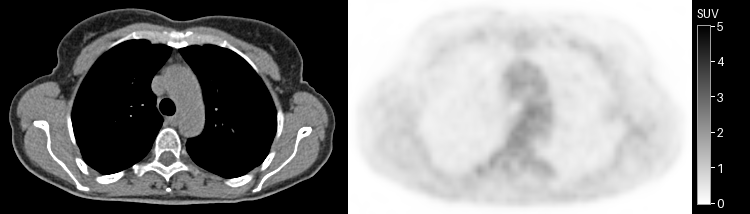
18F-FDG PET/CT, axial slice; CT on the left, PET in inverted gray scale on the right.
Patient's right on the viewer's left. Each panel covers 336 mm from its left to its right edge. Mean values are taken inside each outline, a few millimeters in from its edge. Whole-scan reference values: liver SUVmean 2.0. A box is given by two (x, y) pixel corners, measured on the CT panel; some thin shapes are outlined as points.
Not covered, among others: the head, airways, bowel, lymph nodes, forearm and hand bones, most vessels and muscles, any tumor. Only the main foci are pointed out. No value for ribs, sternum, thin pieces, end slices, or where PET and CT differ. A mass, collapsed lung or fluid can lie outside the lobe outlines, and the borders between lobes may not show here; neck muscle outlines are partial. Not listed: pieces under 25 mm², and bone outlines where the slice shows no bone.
The slice passes through the chest.
| Structure | Location | Uptake |
|---|---|---|
| left lower lobe | (207, 169)-(243, 177) | - |
| left upper lobe | (181, 46)-(275, 173) | SUVmean about 0.4, well below the liver |
| right upper lobe | (72, 40)-(169, 174) | SUVmean about 0.4, well below the liver |
| aorta | (165, 66)-(204, 136) | SUVmean about 1.6, below the liver |
| left deep back muscles | (172, 174)-(200, 189) | SUVmean about 0.8 |
| right deep back muscles | (133, 172)-(163, 189) | SUVmean about 0.8 |
| left scapula | outline (303, 127) (309, 127) (311, 130) (309, 134) (299, 140) (294, 155) (283, 166) (268, 176) (258, 190) (255, 190) (265, 175) (278, 168) (292, 154) (297, 134) | - |
| right scapula | outline (38, 120) (43, 120) (48, 124) (52, 153) (87, 189) (78, 188) (71, 176) (51, 155) (47, 147) (45, 131) (34, 124) | - |
| sternum | (166, 32)-(190, 47) | - |
| vertebra | outline (164, 129) (177, 133) (180, 149) (178, 157) (171, 149) (164, 149) (157, 157) (158, 162) (168, 167) (178, 161) (194, 167) (197, 173) (179, 169) (168, 179) (155, 169) (147, 169) (140, 176) (135, 173) (136, 167) (155, 160) (156, 138) | SUVmean about 1.9 |
| right ribs | (110, 38)-(122, 46) and (68, 120)-(74, 143) and (76, 158)-(87, 173) and (98, 172)-(121, 182) | - |
| left ribs | (220, 40)-(257, 71) and (278, 112)-(281, 136) and (262, 153)-(272, 169) and (227, 175)-(251, 186) | - |